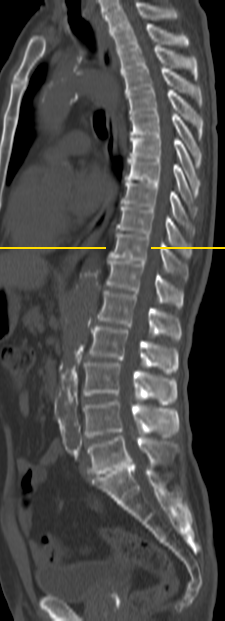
The yellow line on this side view shows where the following axial slice lies.
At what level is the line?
The line crosses the T11 vertebral body.
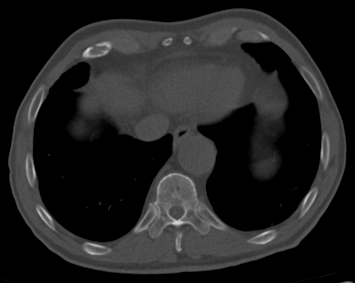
CT, axial slice, bone window.
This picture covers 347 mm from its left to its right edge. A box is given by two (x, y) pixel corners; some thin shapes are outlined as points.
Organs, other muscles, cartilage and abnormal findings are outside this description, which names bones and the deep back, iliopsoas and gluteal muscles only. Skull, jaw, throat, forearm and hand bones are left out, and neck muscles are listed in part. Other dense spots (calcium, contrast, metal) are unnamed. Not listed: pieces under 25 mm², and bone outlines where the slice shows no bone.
Part of T10: (175, 232)-(180, 251). T11 vertebra at (149, 172)-(210, 237). Left 7th rib: (300, 66)-(321, 97). Left 8th rib: (322, 132)-(328, 168). Left 9th rib: (300, 187)-(317, 217). Left 10th rib: (248, 230)-(276, 243). Left 11th rib at (199, 204)-(227, 229). Right 7th rib: (28, 86)-(43, 120). Right 8th rib: (26, 153)-(34, 185). Right 9th rib at (35, 204)-(54, 229). Right 10th rib at (81, 243)-(110, 254). Right 11th rib: (134, 205)-(155, 232). The left deep back muscles are at (183, 229)-(241, 254). Right deep back muscles at (118, 232)-(173, 259).